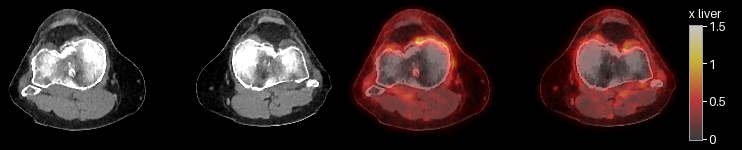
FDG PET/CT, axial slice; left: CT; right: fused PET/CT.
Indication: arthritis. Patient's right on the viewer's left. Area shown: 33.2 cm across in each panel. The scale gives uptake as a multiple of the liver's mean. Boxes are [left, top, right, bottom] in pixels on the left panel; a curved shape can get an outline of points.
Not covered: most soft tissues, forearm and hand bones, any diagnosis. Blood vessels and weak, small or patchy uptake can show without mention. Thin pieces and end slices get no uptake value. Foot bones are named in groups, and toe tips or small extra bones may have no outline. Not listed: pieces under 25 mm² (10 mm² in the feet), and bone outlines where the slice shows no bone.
Knee region.
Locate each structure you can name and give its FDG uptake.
[{"structure": "left fibula", "location": "[304, 78, 318, 86]"}, {"structure": "right fibula", "location": "[21, 82, 41, 95]"}, {"structure": "left tibia", "location": "[233, 38, 309, 89]", "uptake": "mean uptake 0.1 times the liver's"}, {"structure": "right tibia", "location": "[32, 38, 106, 89]", "uptake": "mean uptake 0.1 times the liver's away from the focus"}]
A focus of increased uptake lies at the edge of the right tibia, at [72, 38, 78, 42]; peak uptake 0.9 times the liver's mean. Blood vessels and other physiologic uptake can look like this, as can disease.